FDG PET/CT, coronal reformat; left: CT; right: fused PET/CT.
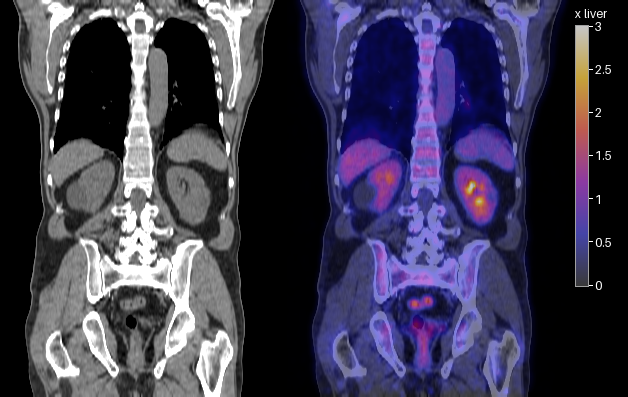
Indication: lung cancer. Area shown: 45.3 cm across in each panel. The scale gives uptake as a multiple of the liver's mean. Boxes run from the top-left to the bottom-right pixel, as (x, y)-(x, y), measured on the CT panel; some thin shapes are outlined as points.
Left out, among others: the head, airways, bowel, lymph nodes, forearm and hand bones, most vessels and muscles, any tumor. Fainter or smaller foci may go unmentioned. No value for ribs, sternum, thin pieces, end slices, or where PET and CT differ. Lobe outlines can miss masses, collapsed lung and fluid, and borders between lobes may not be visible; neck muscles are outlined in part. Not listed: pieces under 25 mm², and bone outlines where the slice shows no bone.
The plane lies in the back part of the trunk.
Left kidney, (166, 166)-(209, 224), mean uptake 1.2 times the liver's. Right kidney, (68, 159)-(114, 212), mean uptake 1.0 times the liver's. Liver (52, 141)-(102, 183): mean uptake on this slice 1.1 times the whole liver's mean. Left lower lobe, (161, 66)-(220, 146), mean uptake 0.4 times the liver's. Right lower lobe (55, 66)-(130, 158): mean uptake 0.4 times the liver's. Right middle lobe: (65, 103)-(68, 105). The left upper lobe is at (155, 19)-(215, 99), mean uptake 0.3 times the liver's. The right upper lobe is at (65, 19)-(129, 99), mean uptake 0.4 times the liver's. The spleen is at (166, 131)-(226, 171), mean uptake 0.8 times the liver's. Aorta (149, 50)-(168, 124): mean uptake 0.8 times the liver's. Left deep back muscles at (145, 0)-(161, 15). The right deep back muscles are at (114, 0)-(133, 15) and (109, 231)-(118, 240), mean uptake 0.4 times the liver's. Right gluteus maximus (38, 288)-(48, 337): mean uptake 0.3 times the liver's. Left gluteus medius (194, 253)-(231, 330): mean uptake 0.2 times the liver's. The right gluteus medius is at (45, 244)-(84, 333), mean uptake 0.3 times the liver's. The left gluteus minimus is at outline (192, 300) (194, 300) (199, 309) (202, 309) (209, 325) (207, 330) (206, 327) (202, 327) (197, 321), mean uptake 0.3 times the liver's. The left psoas is at (155, 191)-(162, 205) and (164, 209)-(167, 215). Right psoas: (114, 184)-(121, 202). Left ilium, acetabulum and ischium, outline (186, 241) (201, 241) (202, 244) (200, 249) (197, 249) (194, 253) (192, 259) (187, 294) (187, 305) (194, 319) (193, 330) (190, 330) (187, 334) (184, 346) (178, 349) (177, 352) (172, 352) (171, 355) (167, 356) (160, 377) (155, 377) (154, 369) (156, 363) (160, 363) (161, 359) (166, 358) (166, 334) (175, 312) (175, 303) (169, 293) (173, 268) (172, 256) (175, 255) (180, 244) (185, 244), mean uptake 0.6 times the liver's. Right hip bone, (83, 313)-(118, 377), mean uptake 0.7 times the liver's. The right ilium is at (80, 238)-(102, 302), mean uptake 0.9 times the liver's. Sacrum, (100, 256)-(171, 293), mean uptake 0.8 times the liver's. Left clavicle at (199, 0)-(210, 5). Left femur, (196, 331)-(232, 396) and (188, 331)-(193, 340), mean uptake 0.3 times the liver's. The right femur is at (46, 331)-(78, 377), mean uptake 0.2 times the liver's. Left humerus, (226, 0)-(252, 18), mean uptake 0.1 times the liver's. Right humerus at (39, 0)-(53, 5). Left scapula outline (211, 0) (216, 0) (217, 3) (225, 3) (228, 12) (232, 16) (236, 16) (237, 19) (241, 19) (238, 41) (240, 77) (231, 108) (227, 103) (233, 80) (232, 50) (226, 28) (222, 22) (218, 21) (217, 18) (209, 18) (207, 15) (206, 6): mean uptake 0.5 times the liver's. The right scapula is at outline (54, 0) (58, 0) (65, 9) (72, 9) (72, 12) (69, 18) (61, 21) (54, 28) (51, 34) (47, 50) (47, 80) (51, 88) (51, 93) (49, 93) (46, 77) (46, 53) (50, 37) (51, 13) (48, 6), mean uptake 0.7 times the liver's. Vertebrae (parts of 17 levels) (135, 3)-(143, 8) and (115, 9)-(124, 18) and (157, 9)-(161, 15) and (127, 13)-(151, 21) and (128, 22)-(152, 37) and (132, 38)-(148, 52) and (132, 53)-(146, 65) and (133, 69)-(143, 80) and (135, 81)-(141, 93) and (133, 97)-(143, 108) and (133, 109)-(147, 124) and (128, 125)-(150, 143) and (125, 144)-(150, 162) and (123, 163)-(152, 180) and (125, 184)-(135, 196) and (139, 184)-(151, 196) and (112, 203)-(135, 230) and (141, 203)-(157, 230) and outline (151, 219) (155, 228) (171, 228) (171, 233) (168, 234) (168, 237) (166, 233) (155, 233) (154, 230) (150, 230) and (121, 222)-(125, 230) and (125, 228)-(151, 249) and (120, 238)-(124, 246) and (152, 238)-(157, 249) and (120, 244)-(151, 258) and (115, 250)-(128, 265) and (140, 253)-(155, 265) and (157, 259)-(160, 262): mean uptake 1.0 times the liver's. The right ribs are at (90, 9)-(113, 18) and (118, 22)-(126, 30) and (71, 25)-(78, 33) and (63, 41)-(69, 52) and (60, 59)-(64, 68) and (59, 72)-(64, 80) and (58, 88)-(62, 99) and (55, 109)-(58, 121) and (50, 141)-(53, 149) and (48, 175)-(51, 187) and (56, 206)-(61, 212). The left ribs are at (155, 22)-(162, 30) and (199, 25)-(206, 30) and (150, 38)-(152, 43) and (209, 41)-(215, 49) and (213, 56)-(217, 65) and (216, 72)-(220, 83) and (218, 88)-(221, 99) and (219, 113)-(222, 127) and (227, 144)-(229, 155) and (229, 178)-(232, 187).
Increased uptake in or close to the left kidney lies at (179, 181)-(188, 193) and (188, 197)-(195, 205); brightest of these: peak above 3 times the liver's mean, the top of the scale.